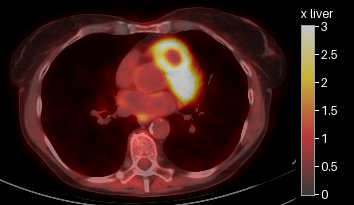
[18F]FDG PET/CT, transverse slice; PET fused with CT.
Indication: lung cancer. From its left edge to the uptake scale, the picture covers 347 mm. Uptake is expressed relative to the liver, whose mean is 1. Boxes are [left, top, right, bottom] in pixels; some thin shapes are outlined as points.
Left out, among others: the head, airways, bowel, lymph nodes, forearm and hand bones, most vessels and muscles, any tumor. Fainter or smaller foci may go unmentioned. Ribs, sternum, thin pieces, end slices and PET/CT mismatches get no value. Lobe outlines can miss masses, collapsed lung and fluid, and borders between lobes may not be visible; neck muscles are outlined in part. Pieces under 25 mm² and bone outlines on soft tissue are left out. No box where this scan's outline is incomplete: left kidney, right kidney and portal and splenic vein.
Thoracic level.
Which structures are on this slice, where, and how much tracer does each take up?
Structures:
- Left lower lobe: [164, 75, 248, 170]; mean uptake 0.3 times the liver's
- Right lower lobe: [41, 94, 136, 175]; mean uptake 0.2 times the liver's
- Right middle lobe: [41, 34, 143, 103]; mean uptake 0.2 times the liver's
- Left upper lobe: [177, 30, 245, 98]; mean uptake 0.2 times the liver's
- Right upper lobe: [116, 34, 135, 38]
- Myocardium: [168, 70, 195, 95]; peak above 3 times the liver's mean, the top of the scale
- Left atrium: [121, 90, 172, 117]; mean uptake 0.9 times the liver's
- Right atrium: [115, 53, 134, 86]; mean uptake 0.8 times the liver's
- Right ventricle: [152, 42, 188, 72]; mean uptake 1.7 times the liver's
- Aorta: [136, 63, 161, 89] and [149, 118, 170, 138]; mean uptake 0.8 times the liver's
- Left deep back muscles: [150, 178, 186, 191]
- Right deep back muscles: [114, 178, 142, 192]
- Sternum: [126, 24, 162, 32]
- Vertebrae (parts of two levels): [121, 133, 171, 183] and [144, 179, 148, 191]; mean uptake 1.0 times the liver's
- Right ribs: [62, 42, 70, 48] and [39, 64, 48, 79] and [37, 97, 40, 116] and [44, 136, 67, 169] and [88, 170, 123, 181]
- Left ribs: [213, 35, 232, 50] and [241, 62, 251, 76] and [248, 89, 252, 104] and [240, 121, 246, 142] and [186, 168, 215, 177]